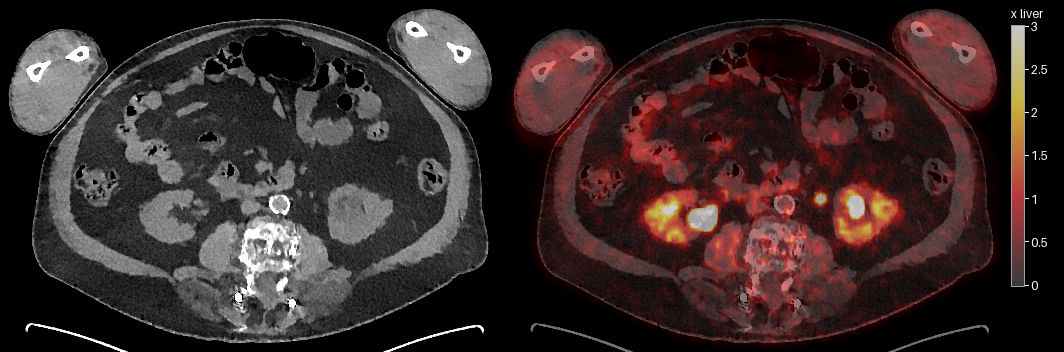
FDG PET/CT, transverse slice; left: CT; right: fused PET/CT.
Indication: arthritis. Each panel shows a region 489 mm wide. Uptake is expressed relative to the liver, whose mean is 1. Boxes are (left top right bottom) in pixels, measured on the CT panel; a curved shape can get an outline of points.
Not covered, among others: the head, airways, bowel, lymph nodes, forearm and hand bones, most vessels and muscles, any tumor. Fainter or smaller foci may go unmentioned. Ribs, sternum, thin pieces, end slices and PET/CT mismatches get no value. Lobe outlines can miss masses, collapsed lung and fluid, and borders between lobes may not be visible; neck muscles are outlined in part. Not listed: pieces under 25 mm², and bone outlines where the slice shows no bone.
Abdomen.
Left kidney (328 184 392 243): mean uptake 1.6 times the liver's. The right kidney is at (140 190 194 243), mean uptake 1.7 times the liver's. The aorta is at (269 195 289 212), mean uptake 0.6 times the liver's. The inferior vena cava is at (241 199 260 214). Left deep back muscles, (297 282 344 320) and (272 316 290 326), mean uptake 0.2 times the liver's. Right deep back muscles (183 287 239 323) and (243 308 259 323): mean uptake 0.2 times the liver's. Left psoas, (298 230 327 275), mean uptake 0.6 times the liver's. Right psoas, (201 224 236 273), mean uptake 0.8 times the liver's. The vertebrae (parts of two levels) are at outline 261,223 287,230 289,237 283,241 275,240 269,249 264,248 265,241 261,238 248,238 249,242 254,242 251,254 260,266 252,273 247,288 245,276 252,270 239,256 245,246 245,232 and (259 264 287 271) and (276 281 283 289), mean uptake 0.4 times the liver's.
On PET there is increased uptake at (341 195 359 218) and (368 203 379 214), in or next to the left kidney (highest among them: peak over 3 x liver, where the scale ends). Increased uptake in or close to the right kidney lies at (144 201 173 221) and (183 205 212 231); highest among them: peak over 3 x liver, where the scale ends.
There is increased uptake at (310 194 320 203) (peak over 3 x liver, where the scale ends).